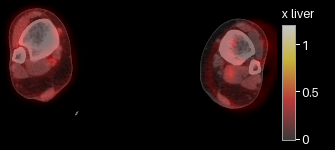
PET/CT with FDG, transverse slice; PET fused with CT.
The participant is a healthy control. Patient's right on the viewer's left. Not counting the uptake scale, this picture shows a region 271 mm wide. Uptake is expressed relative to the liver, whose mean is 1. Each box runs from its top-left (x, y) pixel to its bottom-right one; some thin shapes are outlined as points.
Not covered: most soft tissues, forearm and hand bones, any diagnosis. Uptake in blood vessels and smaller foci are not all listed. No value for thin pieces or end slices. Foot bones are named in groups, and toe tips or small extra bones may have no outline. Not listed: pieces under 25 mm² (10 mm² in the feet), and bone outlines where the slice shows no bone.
The slice passes through the lower legs.
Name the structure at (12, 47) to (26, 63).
Right fibula.
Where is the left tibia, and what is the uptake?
At (219, 29) to (254, 66); mean uptake 0.2 times the liver's.
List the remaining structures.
Left fibula: (248, 59) to (260, 74)
Right tibia: (18, 18) to (58, 61); mean uptake 0.1 times the liver's